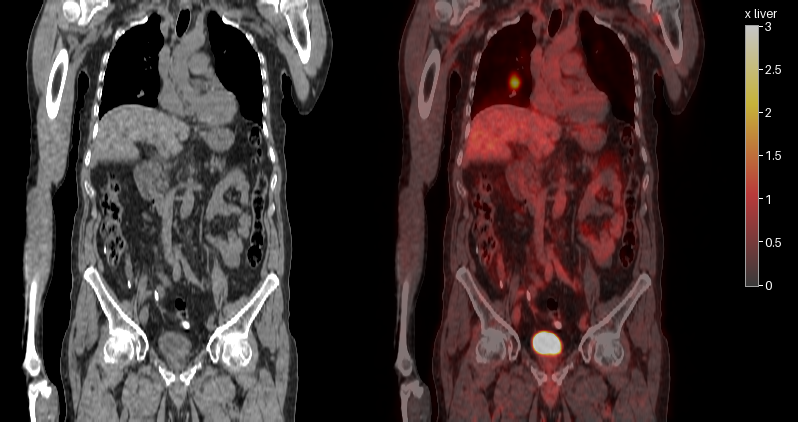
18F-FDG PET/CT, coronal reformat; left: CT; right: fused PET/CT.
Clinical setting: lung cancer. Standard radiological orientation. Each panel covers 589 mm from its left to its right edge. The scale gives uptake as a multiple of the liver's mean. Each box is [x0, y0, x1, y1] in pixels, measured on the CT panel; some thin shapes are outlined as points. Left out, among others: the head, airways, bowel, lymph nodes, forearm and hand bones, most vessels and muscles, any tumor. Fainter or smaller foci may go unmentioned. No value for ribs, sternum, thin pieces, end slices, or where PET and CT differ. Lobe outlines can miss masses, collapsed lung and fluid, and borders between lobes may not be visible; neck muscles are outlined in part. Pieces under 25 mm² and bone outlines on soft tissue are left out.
The plane lies in the middle of the trunk.
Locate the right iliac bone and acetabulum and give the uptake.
Outline 90,266 99,275 99,280 107,291 108,296 121,309 121,312 145,334 149,355 145,355 144,358 137,358 135,346 131,346 128,340 123,340 122,337 113,337 113,334 109,333 108,316 103,312 100,300 92,284 84,277; about 0.2 x liver.
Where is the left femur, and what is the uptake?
At [222, 338, 251, 365]; about 0.1 x liver.
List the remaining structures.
Right gluteus minimus: [87, 284, 101, 340]; about 0.3 x liver
Right atrium: [158, 84, 186, 115]; about 0.7 x liver
Right humerus: [46, 50, 67, 118] and [63, 0, 80, 21]; about 0.2 x liver
Aorta: [169, 31, 204, 96] and [180, 188, 193, 218] and [176, 244, 178, 249]; about 0.7 x liver
Left pubis: [180, 363, 200, 383]
Left ribs: [223, 16, 237, 27] and [246, 34, 252, 43] and [258, 53, 263, 62] and [261, 72, 265, 77] and [263, 88, 267, 96] and [262, 103, 265, 115] and [263, 122, 267, 137] and [270, 150, 274, 162] and [271, 175, 275, 187]
Pancreas: [210, 159, 224, 174] and [156, 175, 168, 190]
Left gluteus medius: [272, 297, 280, 337]
Right ribs: [132, 16, 146, 24] and [115, 31, 123, 40] and [103, 53, 108, 62] and [99, 72, 104, 80] and [97, 88, 101, 99] and [95, 103, 97, 115] and [93, 122, 96, 137] and [85, 153, 89, 165] and [85, 181, 92, 196]
Left ventricle: [196, 94, 228, 118]; about 0.5 x liver
Left iliac bone and acetabulum: outline 268,275 275,275 278,278 278,283 274,290 267,294 258,312 253,316 247,331 247,337 234,337 233,340 229,340 226,346 220,347 217,358 213,362 213,359 206,352 210,338 213,337 217,328 222,328 231,319 234,319 240,309 243,309 247,303 254,299; about 0.2 x liver
Middle lobe of the right lung: [99, 81, 158, 112]; about 0.4 x liver
Right pubis: [159, 366, 173, 383]
Upper lobe of the left lung: [208, 16, 262, 121]; about 0.2 x liver
Portal or splenic vein: outline 147,141 160,141 163,149 168,150 170,153 168,158 164,158 164,156 158,152 154,143 147,143 and [205, 163, 208, 168]
Heart muscle: outline 214,88 221,88 222,91 229,91 230,94 233,94 236,112 231,121 224,121 223,124 206,124 205,121 198,121 195,118 194,113 198,113 203,119 223,119 229,112 227,97 223,93 211,93
Right scapula: [77, 0, 107, 24]; about 0.2 x liver
Stomach with its contents: [201, 128, 234, 152]; about 0.6 x liver
Right iliac vein: [140, 306, 147, 324]
IVC: [161, 194, 172, 243]
Lower lobe of the right lung: [99, 113, 102, 115]
Right gluteus medius: [73, 294, 88, 343]; about 0.2 x liver
Left atrium: [193, 94, 206, 108]
Liver: [91, 103, 190, 168]; mean uptake on this slice 1.0 times the whole liver's mean
Right common iliac artery: [172, 263, 180, 280]
Left external iliac vein: [207, 319, 214, 330]
Left humerus: [279, 0, 310, 62]; about 0.1 x liver
Right iliopsoas muscle: outline 140,281 145,281 145,283 137,306 137,321 135,324 111,299 106,288 113,291 119,300 134,300 and [106, 369, 120, 387]; about 0.3 x liver
Upper lobe of the right lung: [104, 16, 162, 83]; about 0.2 x liver
Left external iliac artery: [210, 316, 213, 321]
Pulmonary artery: [188, 53, 206, 74]; about 0.7 x liver
Left gluteus minimus: [255, 297, 272, 343]; about 0.2 x liver
Left iliac artery: [182, 259, 198, 283]
Right iliac artery: [144, 291, 151, 299]
Left iliopsoas muscle: outline 213,269 218,269 225,278 227,303 233,303 234,300 239,300 240,297 246,297 247,294 255,291 258,284 260,284 259,290 252,299 242,308 239,308 238,312 228,321 225,321 224,324 220,324 218,309 213,299 211,287 and [238, 372, 253, 387]; about 0.2 x liver
Bladder: [158, 331, 190, 355]; peak above the display maximum of 3 x liver
Left scapula: [262, 0, 280, 12]
Right femur: [103, 334, 133, 365]; about 0.1 x liver
Focal uptake in the right lung field, in or next to the middle lobe of the right lung, at [138, 75, 147, 90]: up to 2.7 x liver.